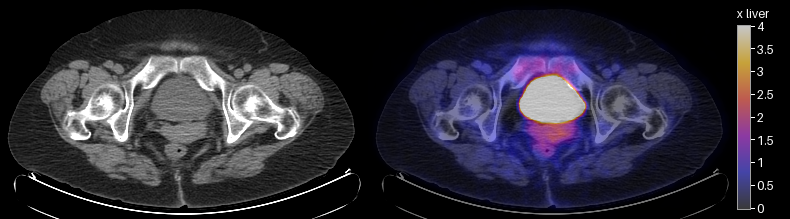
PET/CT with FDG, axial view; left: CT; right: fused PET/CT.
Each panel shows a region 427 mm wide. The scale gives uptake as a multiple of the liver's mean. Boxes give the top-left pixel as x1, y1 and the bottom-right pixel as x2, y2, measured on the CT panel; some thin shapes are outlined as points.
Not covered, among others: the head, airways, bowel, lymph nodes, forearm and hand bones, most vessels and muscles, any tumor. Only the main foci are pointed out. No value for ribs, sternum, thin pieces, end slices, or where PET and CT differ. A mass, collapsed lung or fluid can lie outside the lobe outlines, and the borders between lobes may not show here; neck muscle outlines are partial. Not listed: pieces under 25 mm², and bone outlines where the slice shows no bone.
Pelvis.
Bladder, x1=151 y1=76 x2=211 y2=120, peak above the display maximum of 4 x liver. The left femoral artery is at x1=244 y1=64 x2=251 y2=71. Right femoral artery: x1=104 y1=61 x2=112 y2=67. Left femoral vein: x1=234 y1=69 x2=243 y2=78. Right femoral vein at x1=112 y1=64 x2=123 y2=73. Left gluteus maximus x1=195 y1=144 x2=280 y2=183: about 0.4 x liver. Right gluteus maximus x1=79 y1=143 x2=158 y2=184: about 0.4 x liver. Right gluteus medius: x1=54 y1=106 x2=62 y2=118. The left iliopsoas muscle is at x1=250 y1=69 x2=272 y2=87, about 0.3 x liver. Right iliopsoas muscle x1=88 y1=67 x2=109 y2=81: about 0.4 x liver. The left acetabulum, superior pubic ramus and ischium are at outline 198,58 203,58 231,91 230,106 251,121 231,143 227,142 229,129 222,106 222,93 218,87 208,90 200,85 197,79 199,66 193,61, about 0.5 x liver. The left body of the pubic bone is at x1=181 y1=62 x2=185 y2=69. Right acetabulum, ischium and pubis, outline 151,58 160,59 167,64 172,60 174,67 166,70 152,87 142,88 138,85 134,89 127,136 120,141 115,138 107,120 125,107 127,81, about 0.8 x liver. Left femur x1=232 y1=85 x2=298 y2=138: about 0.2 x liver. The right femur is at x1=66 y1=84 x2=121 y2=139, about 0.4 x liver.
On PET there is increased uptake at x1=151 y1=73 x2=217 y2=140, in or next to the bladder (peak above the display maximum of 4 x liver).